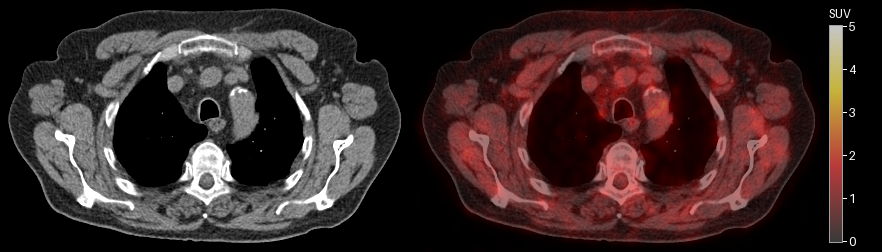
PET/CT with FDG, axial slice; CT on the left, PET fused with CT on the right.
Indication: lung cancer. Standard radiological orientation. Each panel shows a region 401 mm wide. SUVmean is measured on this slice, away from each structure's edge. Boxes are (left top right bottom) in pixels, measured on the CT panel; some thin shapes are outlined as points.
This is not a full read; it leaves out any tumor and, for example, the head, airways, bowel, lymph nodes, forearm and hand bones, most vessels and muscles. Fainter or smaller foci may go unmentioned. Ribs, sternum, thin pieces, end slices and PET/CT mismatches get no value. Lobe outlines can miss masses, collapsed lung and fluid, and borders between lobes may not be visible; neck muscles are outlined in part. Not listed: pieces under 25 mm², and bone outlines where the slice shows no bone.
Chest.
Upper lobe of the left lung (228 60 302 186): mean SUV 0.4. Upper lobe of the right lung, (114 65 205 186), mean SUV 0.3. Aorta at (231 94 255 135). The left paraspinal muscles are at (211 196 244 218), mean SUV 1.0. Right paraspinal muscles, (166 196 201 221), mean SUV 0.8. The left scapula is at outline 350,135 352,141 341,150 338,168 327,184 326,195 331,204 318,209 312,203 288,203 276,212 280,201 312,197 324,187 336,164 333,144, mean SUV 0.8. The right scapula is at outline 57,131 73,136 72,158 87,185 111,199 131,202 131,208 103,201 86,206 79,201 83,193 80,174 70,160 68,146 56,138, mean SUV 0.9. Sternum at (178 34 237 53). Vertebrae (parts of two levels): (196 142 219 150) and outline 194,159 221,163 219,178 233,190 214,196 207,204 193,193 184,190 174,193 188,187 194,179. The right ribs are at (106 103 118 125) and (104 147 114 169) and (182 164 190 179) and (115 178 138 195). Left ribs: (296 94 308 119) and (303 135 312 158) and (223 162 230 179) and (285 170 302 189).